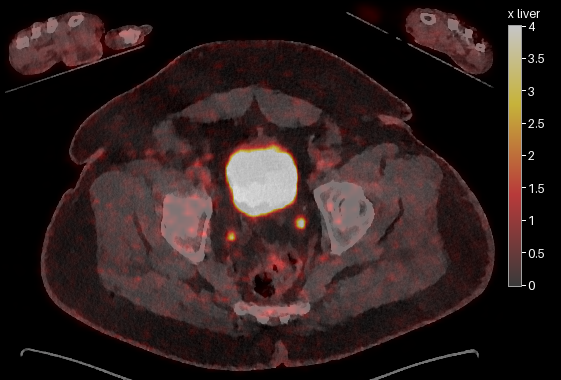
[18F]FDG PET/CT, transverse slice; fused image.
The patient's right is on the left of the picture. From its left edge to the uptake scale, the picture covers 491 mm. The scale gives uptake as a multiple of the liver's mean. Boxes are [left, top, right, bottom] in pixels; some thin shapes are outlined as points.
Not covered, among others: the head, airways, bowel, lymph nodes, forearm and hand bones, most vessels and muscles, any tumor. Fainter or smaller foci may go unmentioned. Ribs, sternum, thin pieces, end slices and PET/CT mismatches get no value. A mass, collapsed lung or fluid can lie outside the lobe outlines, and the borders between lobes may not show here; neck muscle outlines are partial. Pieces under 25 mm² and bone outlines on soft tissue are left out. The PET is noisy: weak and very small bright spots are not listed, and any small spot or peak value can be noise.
Pelvic level.
| Structure | Location | Uptake |
|---|---|---|
| bladder | [228, 137, 296, 207] | peak above the display maximum of 4 x liver |
| left external iliac or femoral artery | [330, 153, 340, 165] | - |
| right external iliac or femoral artery | [186, 166, 197, 174] | - |
| left external iliac or femoral vein | [316, 158, 331, 171] | - |
| right external iliac or femoral vein | [196, 166, 211, 183] | - |
| left gluteus maximus | [310, 241, 445, 326] | about 0.2 x liver |
| right gluteus maximus | [98, 253, 232, 331] | about 0.2 x liver |
| left gluteus medius | [361, 175, 434, 262] | about 0.3 x liver |
| right gluteus medius | [92, 184, 149, 265] | about 0.3 x liver |
| left gluteus minimus | [364, 181, 397, 243] | about 0.3 x liver |
| right gluteus minimus | outline 139,192 145,193 158,231 174,250 172,254 153,248 142,232 135,214 | about 0.3 x liver |
| left iliopsoas muscle | [333, 150, 380, 180] | about 0.2 x liver |
| right iliopsoas muscle | [149, 167, 198, 195] | about 0.3 x liver |
| left iliac bone and acetabulum | [314, 182, 373, 254] | about 0.2 x liver |
| right iliac bone and acetabulum | [161, 194, 212, 262] | about 0.4 x liver |
| sacrum | [234, 303, 309, 322] | about 0.7 x liver |
| left femur | [345, 203, 359, 217] | - |
Further areas of uptake in the abdomen or pelvis: [296, 218, 305, 228]; peak above the display maximum of 4 x liver.